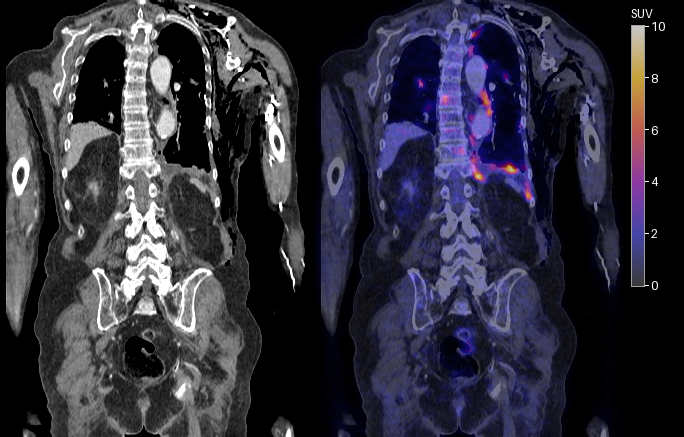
FDG PET/CT, coronal view; CT on the left, PET fused with CT on the right.
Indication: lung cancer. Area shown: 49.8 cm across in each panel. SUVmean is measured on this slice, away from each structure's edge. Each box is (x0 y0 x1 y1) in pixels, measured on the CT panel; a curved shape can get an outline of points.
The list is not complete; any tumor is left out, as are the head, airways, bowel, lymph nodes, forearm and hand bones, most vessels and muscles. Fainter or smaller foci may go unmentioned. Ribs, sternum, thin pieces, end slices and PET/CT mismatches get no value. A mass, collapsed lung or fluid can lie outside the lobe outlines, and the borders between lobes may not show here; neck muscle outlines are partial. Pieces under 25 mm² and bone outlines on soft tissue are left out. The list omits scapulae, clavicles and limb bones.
The plane lies in the back part of the trunk.
On this slice:
- Right kidney: (88 182 97 196)
- Liver: (65 122 110 170); SUVmean 1.9
- Left lower lobe: (163 83 209 172) and (171 79 173 83); SUVmean 0.8, below the liver
- Right lower lobe: (73 64 123 132); SUVmean 0.7, well below the liver
- Left upper lobe: (157 24 204 91); SUVmean 0.6 outside the focus, well below the liver
- Right upper lobe: (80 36 123 76); SUVmean 0.8, below the liver
- Spleen: (190 178 205 190)
- Aorta: (150 56 170 95) and (156 109 174 138); SUVmean 1.8, similar to the liver
- Left deep back muscles: (144 6 160 22); SUVmean 0.9
- Right deep back muscles: (117 6 135 27) and (110 253 127 267) and (115 236 127 248); SUVmean 1.0
- Left gluteus maximus: (203 375 231 427) and (216 332 237 370); SUVmean 0.8
- Right gluteus maximus: (56 302 103 434); SUVmean 0.7
- Left gluteus medius: (196 278 224 346) and (232 338 237 342); SUVmean 0.8
- Right gluteus medius: (79 274 97 322); SUVmean 0.9
- Left hip bone: (176 268 212 331) and (175 381 188 398) and (174 362 179 372); SUVmean 0.9
- Right hip bone: (92 268 114 329); SUVmean 1.1
- Sacrum: (158 283 181 323) and (114 285 133 322) and (133 300 155 314); SUVmean 0.8
- Vertebrae (parts of 17 levels): (138 0 144 5) and (138 8 142 18) and (155 15 162 23) and (131 19 151 29) and outline 147,28 151,28 148,34 148,44 151,45 151,48 145,50 144,48 134,48 131,46 133,43 134,45 143,44 145,40 145,30 and (123 30 136 40) and (126 49 148 65) and (126 64 146 80) and (124 79 144 93) and (123 94 146 108) and (124 109 147 125) and (124 126 151 142) and (122 143 153 160) and (123 161 156 179) and (148 184 156 196) and (126 186 132 198) and outline 131,203 135,211 143,219 133,237 131,237 133,219 130,217 115,218 117,214 127,212 and (145 203 163 237) and (125 225 130 235) and (157 225 165 235) and (170 231 177 237) and (131 234 162 260) and outline 164,244 170,258 164,258 160,261 161,264 166,266 163,277 159,277 157,270 148,263 144,264 135,277 129,277 129,264 130,266 135,266 143,257 151,257 156,261 158,259 160,261 164,256 and (126 248 130 260) and outline 167,266 169,266 170,277 166,279 165,284 163,286 159,286 156,282 152,282 152,278 149,276 154,276 158,279 166,278 and (125 268 127 275) and (126 276 143 288); SUVmean 1.9 away from the focus
- Right ribs: outline 112,28 119,30 118,35 117,33 116,35 113,33 110,35 108,33 107,35 102,35 101,37 90,40 87,44 84,44 86,39 93,34 99,34 105,30 111,30 and (126 45 129 52) and (75 56 83 67) and (124 60 125 65) and (70 75 77 85) and (68 94 74 102) and (68 113 71 123) and (65 139 69 151) and (120 167 121 173) and (62 169 66 179) and (65 201 67 209) and (78 225 83 235)
- Left ribs: outline 167,15 176,15 190,23 192,26 195,26 200,37 186,25 175,22 174,20 167,20 and (152 30 155 38) and (203 47 209 57) and (205 66 210 74) and (207 81 210 91) and (206 99 210 108) and (206 116 210 128) and (208 141 212 153) and (213 169 216 179) and (215 197 219 207)
A focus of increased uptake lies in the chest, left of the midline, next to the left lower lobe, at (172 161 203 173); peak SUV 9.4 in this picture. There is a focus of increased uptake in the chest, left of the midline, next to the left lower lobe and the aorta (peak SUV 7.2 in this picture), at (165 90 177 115). There is a focus of increased uptake in the chest, left of the midline, next to the left upper lobe and a left rib (peak SUV 6.1 in this picture), at (156 26 166 38). There is a focus of increased uptake in the chest, left of the midline, next to the left lower lobe and the spine (peak SUV 5.4 in this picture), at (155 152 166 164). A focus of increased uptake lies at the edge of the spine, at (127 94 133 102); peak SUV 5.3 in this picture. There is a focus of increased uptake in the lower chest or upper abdomen, left of the midline, next to the aorta (peak SUV 4.8 in this picture), at (155 135 158 143). At the edge of a vertebra, degenerative change or muscle can take up FDG; infection, inflammation or a tumor can look the same.
There is also increased uptake at (158 167 168 181) and (210 184 216 200) (brightest of these: peak SUV 9.2 in this picture).